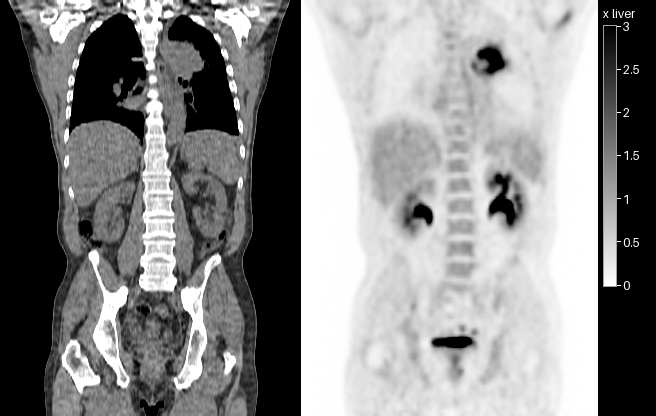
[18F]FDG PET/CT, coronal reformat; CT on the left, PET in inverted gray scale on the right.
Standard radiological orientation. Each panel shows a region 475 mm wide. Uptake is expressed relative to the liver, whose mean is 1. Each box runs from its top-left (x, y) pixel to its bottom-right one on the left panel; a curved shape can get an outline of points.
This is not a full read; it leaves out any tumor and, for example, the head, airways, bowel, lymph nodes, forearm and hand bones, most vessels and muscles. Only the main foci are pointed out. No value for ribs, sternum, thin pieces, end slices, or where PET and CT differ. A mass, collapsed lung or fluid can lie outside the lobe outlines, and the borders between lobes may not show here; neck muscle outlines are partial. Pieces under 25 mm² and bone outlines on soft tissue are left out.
The plane lies in the back part of the trunk.
Right adrenal: (133, 163) to (137, 171). Left kidney (181, 172) to (227, 237): about 1.6 x liver. Right kidney, (94, 181) to (134, 243), about 1.3 x liver. Liver (69, 122) to (137, 205): here 1.0 times the whole liver's mean. Lower lobe of the left lung (189, 72) to (236, 133): about 0.4 x liver. Lower lobe of the right lung, (70, 75) to (142, 137) and (135, 66) to (142, 80), about 0.3 x liver. The upper lobe of the left lung is at outline (180, 16) (189, 19) (190, 22) (194, 22) (195, 25) (210, 34) (210, 37) (213, 38) (220, 50) (224, 63) (224, 74) (221, 71) (212, 71) (206, 50) (195, 33) (187, 33) (186, 37) (171, 37) (170, 31) (173, 22) (179, 19), about 0.4 x liver. Upper lobe of the right lung (76, 16) to (139, 87): about 0.3 x liver. Spleen, (181, 131) to (237, 184), about 1.0 x liver. Stomach with its contents at (184, 153) to (188, 159). Left atrium: (136, 100) to (141, 102). The aorta is at (167, 97) to (186, 143) and (161, 44) to (194, 68), about 0.8 x liver outside the focus. Left gluteus maximus at (234, 332) to (240, 349). Left gluteus medius (207, 266) to (240, 346): about 0.4 x liver. Right gluteus medius, (61, 263) to (93, 343), about 0.5 x liver. The left gluteus minimus is at (208, 325) to (213, 334). The right gluteus minimus is at outline (97, 291) (101, 297) (101, 309) (96, 324) (92, 328) (89, 337) (86, 337) (85, 340) (77, 340) (81, 328) (84, 327) (89, 318). Left psoas muscle (172, 181) to (191, 271): about 0.3 x liver. Left iliacus muscle at (192, 266) to (202, 284). Right psoas muscle, (117, 188) to (143, 274), about 0.4 x liver. Right iliopsoas muscle (99, 260) to (120, 290): about 0.5 x liver. Left pelvic bone, outline (214, 253) (218, 253) (220, 262) (207, 275) (201, 300) (202, 324) (206, 335) (205, 349) (200, 357) (201, 371) (197, 377) (192, 378) (188, 387) (181, 387) (180, 390) (177, 390) (173, 378) (179, 375) (184, 368) (192, 331) (193, 319) (189, 310) (185, 309) (189, 296) (188, 291) (189, 288) (199, 288) (203, 284) (207, 263), about 0.8 x liver. Right iliac bone, acetabulum and ischium outline (91, 250) (96, 250) (98, 253) (98, 271) (101, 275) (101, 281) (104, 282) (107, 290) (111, 291) (112, 294) (116, 294) (121, 288) (120, 296) (122, 302) (116, 310) (114, 321) (118, 359) (123, 371) (128, 375) (126, 387) (121, 387) (120, 384) (117, 384) (116, 372) (105, 357) (102, 356) (94, 340) (94, 328) (102, 312) (104, 297) (97, 281) (97, 275) (89, 259): about 0.8 x liver. The sacrum is at (140, 282) to (173, 290) and (181, 291) to (187, 306) and (122, 288) to (126, 293), about 0.9 x liver. Left clavicle: (213, 0) to (226, 2). Right clavicle, (61, 0) to (89, 8), about 0.5 x liver. Left femur at (225, 353) to (235, 374). Right femur (62, 341) to (98, 393): about 0.4 x liver. Left humerus: (242, 3) to (258, 18). Right humerus (40, 6) to (57, 27): about 0.3 x liver. The left scapula is at (215, 3) to (250, 46), about 0.5 x liver. Right scapula, (49, 0) to (83, 43), about 0.7 x liver. Vertebrae (parts of 17 levels) (124, 0) to (144, 8) and (163, 0) to (172, 2) and (151, 3) to (161, 8) and (137, 9) to (160, 27) and (141, 28) to (157, 43) and (143, 44) to (156, 52) and (145, 53) to (154, 65) and (149, 66) to (152, 68) and (151, 91) to (156, 93) and (150, 94) to (160, 105) and (148, 106) to (161, 121) and (146, 122) to (164, 137) and (144, 138) to (167, 155) and (143, 160) to (169, 174) and (143, 178) to (172, 196) and (143, 197) to (173, 215) and (143, 219) to (174, 237) and (141, 241) to (174, 259) and (141, 260) to (173, 281): about 1.1 x liver. The right ribs are at (128, 13) to (135, 18) and (91, 22) to (100, 30) and (136, 25) to (139, 30) and (78, 44) to (83, 52) and (72, 59) to (78, 68) and (69, 75) to (73, 87) and (67, 91) to (72, 102) and (66, 106) to (70, 118) and (64, 128) to (68, 143) and (64, 156) to (67, 168) and (69, 188) to (72, 196). Left ribs at (164, 9) to (172, 18) and (192, 16) to (203, 24) and (159, 22) to (161, 30) and (214, 34) to (220, 43) and (221, 50) to (227, 58) and (227, 66) to (232, 74) and (230, 81) to (236, 93) and (234, 100) to (238, 112) and (238, 122) to (242, 133) and (241, 147) to (244, 159) and (238, 178) to (242, 187).
Increased uptake in or close to the left kidney lies at (188, 172) to (220, 224); peak above the display maximum of 3 x liver. On PET there is increased uptake at (104, 203) to (131, 224), in or next to the right kidney (peak above the display maximum of 3 x liver).
There is a focus of increased uptake at the edge of the aorta (peak above the display maximum of 3 x liver), at (176, 44) to (207, 77). Focal uptake at the level of the lower neck or upper chest, 19 cm left of the midline, at (261, 13) to (267, 21): up to 1.7 x liver.
There is also increased uptake at (131, 338) to (172, 346) (peak above the display maximum of 3 x liver).